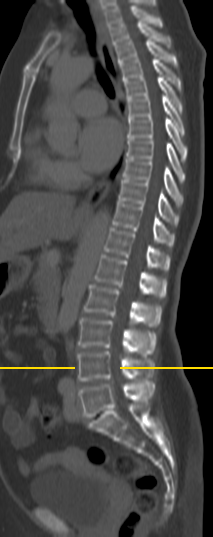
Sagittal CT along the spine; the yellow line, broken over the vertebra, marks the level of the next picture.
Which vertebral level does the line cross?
The line runs through the body of L4.
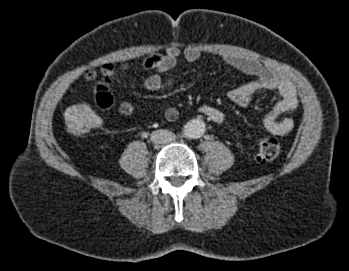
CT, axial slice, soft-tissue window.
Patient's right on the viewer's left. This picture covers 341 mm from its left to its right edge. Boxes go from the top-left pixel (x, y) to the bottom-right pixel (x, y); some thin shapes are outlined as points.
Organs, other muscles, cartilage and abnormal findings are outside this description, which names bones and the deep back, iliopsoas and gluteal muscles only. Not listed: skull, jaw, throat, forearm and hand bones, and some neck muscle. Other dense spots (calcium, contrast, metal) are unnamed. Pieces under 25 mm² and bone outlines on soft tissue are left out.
The L4 vertebra is at (151, 143) to (203, 221). Left deep back muscles: (185, 190) to (236, 230). The right deep back muscles are at (119, 195) to (173, 230). Left psoas at (202, 141) to (232, 174). Right psoas: (122, 141) to (149, 177).